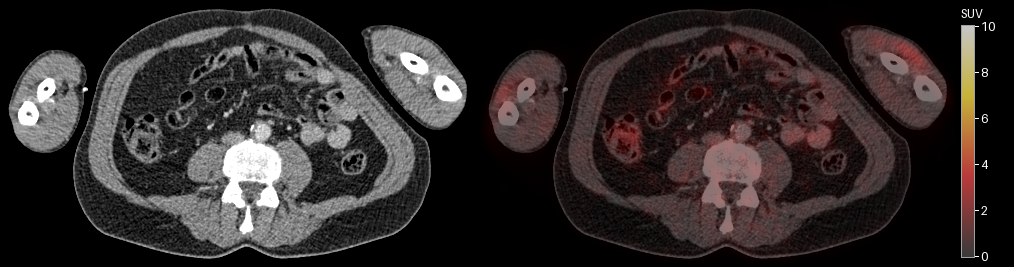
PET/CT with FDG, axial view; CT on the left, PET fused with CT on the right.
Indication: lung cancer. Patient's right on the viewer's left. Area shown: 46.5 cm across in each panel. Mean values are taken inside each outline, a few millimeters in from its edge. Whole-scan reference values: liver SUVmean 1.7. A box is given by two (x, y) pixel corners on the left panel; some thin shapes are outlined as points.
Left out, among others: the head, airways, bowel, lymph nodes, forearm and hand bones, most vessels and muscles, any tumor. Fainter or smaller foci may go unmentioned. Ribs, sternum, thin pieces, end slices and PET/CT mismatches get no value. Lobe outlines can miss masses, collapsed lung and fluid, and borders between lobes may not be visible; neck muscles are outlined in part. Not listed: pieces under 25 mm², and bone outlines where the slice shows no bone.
Abdomen.
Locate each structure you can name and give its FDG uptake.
Anatomy and uptake:
Aorta: (254, 123)-(270, 140); SUVmean 0.8, below the liver
Inferior vena cava: (222, 132)-(244, 143)
Left deep back muscles: (255, 206)-(314, 245); SUVmean 0.6
Right deep back muscles: (185, 201)-(239, 243); SUVmean 0.5
Left psoas: (280, 141)-(310, 192); SUVmean 0.7
Right psoas: (191, 143)-(224, 180); SUVmean 0.7
Vertebrae (parts of two levels): (222, 144)-(281, 206) and (229, 195)-(244, 206) and (257, 196)-(271, 205) and (240, 209)-(251, 232); SUVmean 0.9